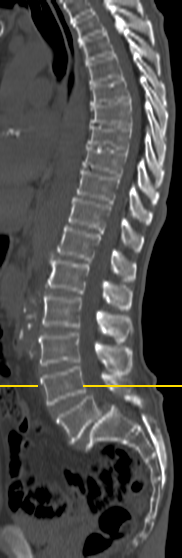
Sagittal CT along the spine; the yellow line, broken over the vertebra, marks the level of the next picture.
The slice is at L4.
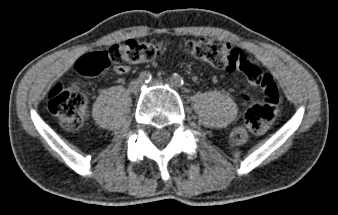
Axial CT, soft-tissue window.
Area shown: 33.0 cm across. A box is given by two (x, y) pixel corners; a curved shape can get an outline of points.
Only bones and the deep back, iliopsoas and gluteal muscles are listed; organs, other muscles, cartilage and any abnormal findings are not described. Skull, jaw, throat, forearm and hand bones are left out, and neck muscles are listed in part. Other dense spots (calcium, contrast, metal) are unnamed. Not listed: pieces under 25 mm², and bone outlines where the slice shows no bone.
[{"structure": "L4 vertebra", "location": "(136, 85)-(183, 127) and (135, 131)-(188, 167)"}, {"structure": "part of L5", "location": "(127, 137)-(143, 159) and (183, 131)-(194, 157) and (160, 164)-(169, 178)"}, {"structure": "left ilium", "location": "outline (301, 106) (303, 116) (297, 128) (248, 173) (238, 174) (236, 169) (242, 161) (266, 143)"}, {"structure": "right ilium", "location": "outline (30, 109) (34, 109) (70, 149) (89, 158) (87, 163) (91, 174) (84, 176) (68, 165) (39, 133) (31, 120)"}, {"structure": "left deep back muscles", "location": "(173, 151)-(229, 194)"}, {"structure": "right deep back muscles", "location": "(98, 151)-(158, 194)"}, {"structure": "left gluteus medius", "location": "(275, 143)-(291, 157)"}, {"structure": "right gluteus medius", "location": "(44, 144)-(58, 157)"}, {"structure": "left psoas", "location": "(192, 91)-(235, 126)"}, {"structure": "right psoas", "location": "(93, 87)-(131, 130)"}]